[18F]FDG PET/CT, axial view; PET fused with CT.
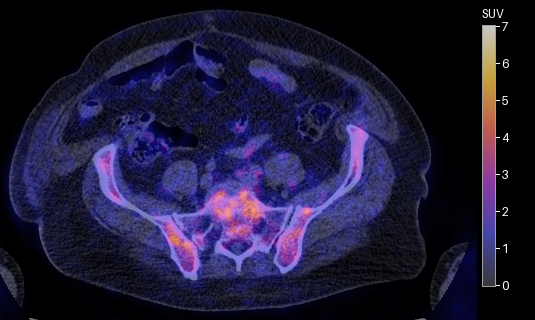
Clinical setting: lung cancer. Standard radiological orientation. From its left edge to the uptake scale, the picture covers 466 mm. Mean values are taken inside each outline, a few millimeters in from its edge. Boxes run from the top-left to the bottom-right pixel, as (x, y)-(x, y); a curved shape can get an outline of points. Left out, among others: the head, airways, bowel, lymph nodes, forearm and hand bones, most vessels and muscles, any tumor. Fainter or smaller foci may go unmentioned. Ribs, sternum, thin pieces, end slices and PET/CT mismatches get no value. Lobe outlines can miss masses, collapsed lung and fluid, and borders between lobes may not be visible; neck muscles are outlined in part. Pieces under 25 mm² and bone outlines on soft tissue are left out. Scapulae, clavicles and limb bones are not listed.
The slice passes through the pelvis.
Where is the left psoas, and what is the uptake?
At (264, 154)-(303, 185); SUVmean 1.0.
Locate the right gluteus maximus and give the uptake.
Outline (127, 245) (142, 248) (169, 265) (171, 276) (166, 278) (133, 258) (124, 249); SUVmean 0.7.
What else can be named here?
Right iliac vein: (200, 173)-(211, 189)
Left gluteus medius: outline (373, 151) (380, 151) (391, 168) (391, 184) (380, 209) (319, 241) (307, 242) (310, 225) (324, 211) (361, 189) (369, 175); SUVmean 0.9
Left iliac vein: (236, 170)-(260, 187)
Right deep back muscles: (203, 254)-(232, 276); SUVmean 0.9
Right psoas: (164, 162)-(197, 193); SUVmean 1.1
Right hip bone: outline (112, 142) (117, 142) (112, 172) (118, 191) (144, 212) (170, 216) (173, 224) (197, 250) (195, 280) (185, 277) (171, 258) (167, 239) (157, 224) (115, 203) (102, 192) (93, 156); SUVmean 2.7
Left gluteus maximus: (304, 230)-(365, 267); SUVmean 0.7
Left deep back muscles: (246, 254)-(271, 275); SUVmean 1.2
Left hip bone: outline (350, 124) (367, 133) (362, 147) (361, 177) (355, 186) (328, 204) (306, 225) (301, 254) (295, 266) (287, 272) (280, 272) (274, 263) (276, 245) (296, 208) (312, 208) (327, 201) (350, 174) (353, 158) (347, 128); SUVmean 2.6
Left iliac artery: (250, 165)-(262, 173)
Left iliacus: outline (346, 140) (351, 150) (351, 165) (345, 181) (319, 201) (309, 204) (296, 201) (298, 194) (338, 169); SUVmean 1.1
Right iliac artery: (206, 160)-(215, 172)
Right iliacus: outline (121, 180) (132, 193) (166, 200) (171, 203) (172, 209) (163, 213) (144, 209) (124, 193) (119, 184); SUVmean 1.0
Right gluteus medius: outline (90, 194) (102, 197) (159, 231) (168, 247) (158, 252) (113, 230) (90, 209) (87, 204); SUVmean 0.8
Sacrum: (173, 190)-(292, 270); SUVmean 2.6